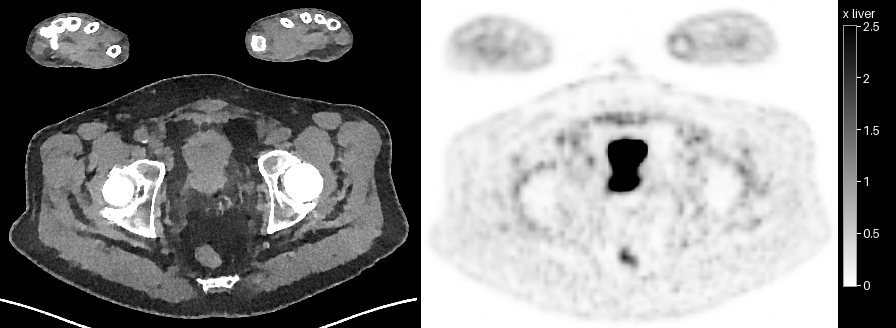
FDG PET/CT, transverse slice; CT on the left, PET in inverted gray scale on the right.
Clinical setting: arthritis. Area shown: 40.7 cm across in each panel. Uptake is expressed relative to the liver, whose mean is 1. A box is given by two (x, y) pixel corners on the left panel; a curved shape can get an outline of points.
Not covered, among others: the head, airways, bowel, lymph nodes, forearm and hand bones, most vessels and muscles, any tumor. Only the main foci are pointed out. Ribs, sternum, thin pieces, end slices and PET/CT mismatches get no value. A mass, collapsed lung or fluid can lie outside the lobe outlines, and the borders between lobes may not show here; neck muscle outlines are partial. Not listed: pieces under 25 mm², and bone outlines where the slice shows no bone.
Pelvis.
| Structure | Location | Uptake |
|---|---|---|
| urinary bladder | (182, 129)-(230, 191) | peak over 2.5 x liver, where the scale ends |
| left external iliac or femoral artery | (278, 127)-(291, 139) | - |
| right external iliac or femoral artery | (135, 130)-(148, 143) | - |
| left external iliac or femoral vein | (264, 132)-(279, 145) | - |
| right external iliac or femoral vein | (149, 138)-(163, 154) | - |
| left gluteus maximus | outline (372, 209) (379, 215) (379, 229) (374, 239) (359, 253) (277, 288) (253, 291) (247, 286) (250, 275) (270, 258) (339, 234) (362, 220) | mean uptake 0.2 times the liver's |
| right gluteus maximus | outline (47, 218) (75, 234) (142, 258) (182, 278) (188, 283) (191, 293) (183, 300) (164, 299) (72, 262) (44, 240) (43, 227) | mean uptake 0.3 times the liver's |
| left gluteus medius | (330, 169)-(366, 228) | mean uptake 0.3 times the liver's |
| right gluteus medius | (44, 166)-(82, 228) | mean uptake 0.2 times the liver's |
| left gluteus minimus | outline (344, 157) (349, 160) (349, 171) (342, 197) (326, 217) (317, 219) (321, 204) (337, 185) | mean uptake 0.4 times the liver's |
| right gluteus minimus | outline (78, 180) (92, 205) (111, 225) (93, 222) (76, 202) (73, 184) | mean uptake 0.4 times the liver's |
| left iliopsoas | (292, 127)-(328, 156) | mean uptake 0.3 times the liver's |
| right iliopsoas | (93, 133)-(140, 162) | mean uptake 0.2 times the liver's |
| left hip bone around the acetabulum | (257, 151)-(315, 234) | mean uptake 0.3 times the liver's |
| right ilium and acetabulum | (104, 159)-(164, 237) | mean uptake 0.3 times the liver's |
| sacrum | (199, 275)-(236, 290) | - |
| left femur | (284, 162)-(324, 202) | mean uptake 0.1 times the liver's |
| right femur | (99, 174)-(135, 207) | mean uptake 0.1 times the liver's |